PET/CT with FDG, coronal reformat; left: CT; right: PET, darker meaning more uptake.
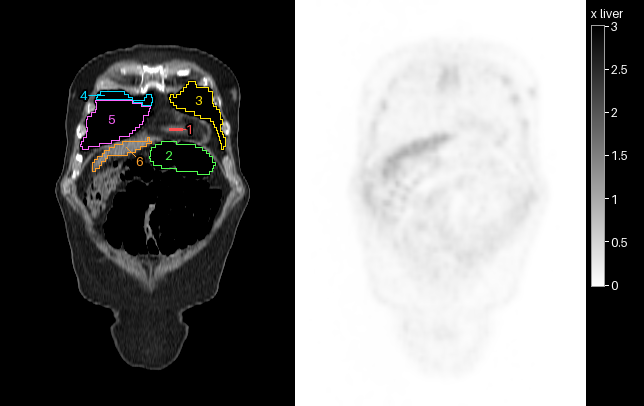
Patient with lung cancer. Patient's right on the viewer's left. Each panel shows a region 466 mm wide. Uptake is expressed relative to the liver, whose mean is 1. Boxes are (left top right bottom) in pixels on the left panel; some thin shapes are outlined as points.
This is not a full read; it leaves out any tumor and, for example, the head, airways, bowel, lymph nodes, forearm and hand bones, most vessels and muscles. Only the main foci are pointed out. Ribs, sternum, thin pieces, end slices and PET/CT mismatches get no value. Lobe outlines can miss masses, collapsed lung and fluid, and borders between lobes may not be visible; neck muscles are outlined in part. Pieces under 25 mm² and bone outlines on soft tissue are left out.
The plane lies in the front part of the trunk.
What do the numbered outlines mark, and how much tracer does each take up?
1: right ventricle
2: stomach, mean uptake 0.2 times the liver's
3: left upper lobe, mean uptake 0.1 times the liver's
4: right upper lobe
5: right middle lobe, mean uptake 0.1 times the liver's
6: liver, mean uptake on this slice 0.8 times the whole liver's mean
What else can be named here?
Sternum: (141 66 164 93)
Left rib: (216 97 220 105)